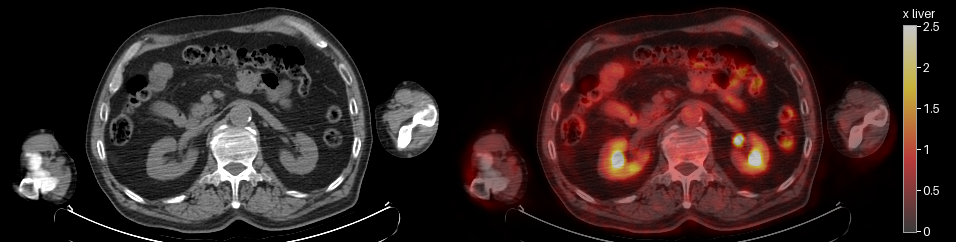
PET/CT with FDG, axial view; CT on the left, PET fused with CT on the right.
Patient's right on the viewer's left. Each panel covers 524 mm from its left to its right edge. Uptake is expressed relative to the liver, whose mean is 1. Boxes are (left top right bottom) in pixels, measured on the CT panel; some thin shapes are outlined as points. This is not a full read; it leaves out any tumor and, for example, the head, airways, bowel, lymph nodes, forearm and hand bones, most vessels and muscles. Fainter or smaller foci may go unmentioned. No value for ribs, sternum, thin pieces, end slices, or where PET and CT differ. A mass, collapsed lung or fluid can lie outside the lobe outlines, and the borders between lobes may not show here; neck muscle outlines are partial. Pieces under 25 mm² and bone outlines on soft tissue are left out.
Abdominal level.
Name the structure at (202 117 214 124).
IVC.
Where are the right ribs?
At (100 104 106 120) and (97 141 104 158) and (125 189 143 202) and (164 196 184 202).
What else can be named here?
Vertebra: outline 222,133 246,133 252,136 257,149 250,165 257,174 268,178 254,184 241,179 237,184 237,207 232,205 233,189 229,180 222,180 216,185 202,181 218,169 211,142; about 0.9 x liver
Pancreas: (190 103 214 118); about 0.6 x liver
Right psoas muscle: (208 156 212 165)
Aorta: (229 102 251 125); about 0.9 x liver
Left kidney: (280 133 317 174); about 1.9 x liver
Left paraspinal muscles: (241 183 295 216); about 0.4 x liver
Right humerus: (32 168 57 192)
Left humerus: (398 105 436 147); about 0.4 x liver
Left ribs: (350 99 357 114) and (353 138 360 156) and (327 176 342 190) and (287 191 306 197)
Right kidney: (147 138 198 179); about 1.3 x liver
Right paraspinal muscles: (172 186 229 219); about 0.3 x liver
On PET there is increased uptake at (283 135 291 144) and (297 150 310 165), in or next to the left kidney (highest among them: peak above the display maximum of 2.5 x liver). On PET there is increased uptake at (160 150 172 168), in or next to the right kidney (peak above the display maximum of 2.5 x liver).